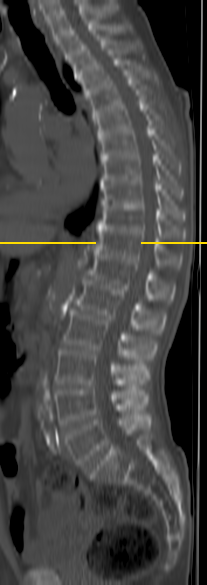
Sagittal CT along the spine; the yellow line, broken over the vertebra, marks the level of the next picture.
The line crosses the T11 vertebral body.
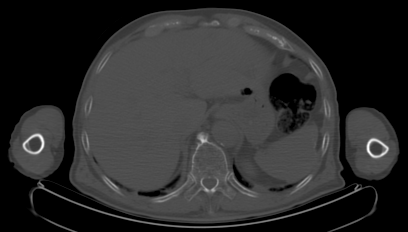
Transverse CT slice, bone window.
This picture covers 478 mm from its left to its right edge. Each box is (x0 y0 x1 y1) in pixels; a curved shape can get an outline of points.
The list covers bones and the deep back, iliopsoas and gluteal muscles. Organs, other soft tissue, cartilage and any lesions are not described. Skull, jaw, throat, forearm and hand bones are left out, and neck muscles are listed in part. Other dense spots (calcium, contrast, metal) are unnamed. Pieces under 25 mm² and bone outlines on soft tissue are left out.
On this slice:
- T11 vertebra: (184 141 234 200)
- Left 6th rib: (279 38 292 50)
- Left 7th rib: (309 60 322 78)
- Left 8th rib: (324 99 329 117)
- Left 9th rib: (322 134 328 154)
- Left 10th rib: (292 173 312 192)
- Left 11th rib: (228 173 257 196)
- Right 7th rib: (97 53 110 72)
- Right 8th rib: (85 97 91 114)
- Right 9th rib: (82 132 88 153)
- Right 10th rib: (100 174 121 194)
- Right 11th rib: outline 189,174 193,181 188,187 183,188 177,195 164,201 152,201 152,199 177,190 186,182
- Left humerus: (362 136 388 160)
- Right humerus: (22 132 44 154)
- Left deep back muscles: (214 195 264 210)
- Right deep back muscles: (167 195 206 210)